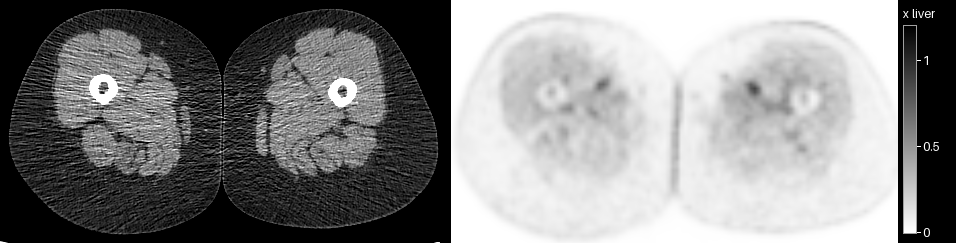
18F-FDG PET/CT, axial slice; left: CT; right: PET, darker meaning more uptake.
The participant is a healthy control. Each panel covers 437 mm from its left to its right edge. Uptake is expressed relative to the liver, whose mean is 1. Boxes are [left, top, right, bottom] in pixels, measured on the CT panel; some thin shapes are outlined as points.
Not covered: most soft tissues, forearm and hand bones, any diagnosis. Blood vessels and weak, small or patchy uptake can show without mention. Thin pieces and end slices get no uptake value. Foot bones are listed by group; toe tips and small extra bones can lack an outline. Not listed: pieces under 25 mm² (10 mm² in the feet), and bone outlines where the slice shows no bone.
Thighs.
Left femur, [328, 77, 356, 107], mean uptake 0.3 times the liver's. Right femur [89, 74, 118, 104]: mean uptake 0.2 times the liver's.